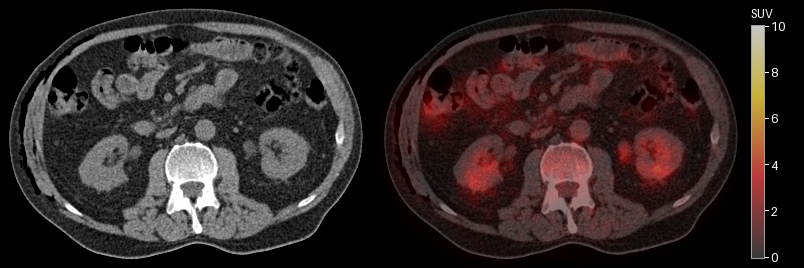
18F-FDG PET/CT, axial view; CT on the left, PET fused with CT on the right.
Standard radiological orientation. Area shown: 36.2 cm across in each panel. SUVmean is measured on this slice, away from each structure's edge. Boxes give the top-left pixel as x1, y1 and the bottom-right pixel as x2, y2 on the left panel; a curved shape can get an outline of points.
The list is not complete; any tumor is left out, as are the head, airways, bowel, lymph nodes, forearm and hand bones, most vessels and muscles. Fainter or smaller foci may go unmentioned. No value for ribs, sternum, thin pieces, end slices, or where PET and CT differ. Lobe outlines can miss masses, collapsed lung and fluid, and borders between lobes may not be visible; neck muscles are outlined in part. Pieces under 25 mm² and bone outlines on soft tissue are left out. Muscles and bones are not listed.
The slice passes through the abdomen.
[{"structure": "left kidney", "location": "x1=260 y1=128 x2=308 y2=178", "uptake": "SUVmean about 2.3"}, {"structure": "right kidney", "location": "x1=78 y1=134 x2=128 y2=188", "uptake": "SUVmean about 2.0"}, {"structure": "aorta", "location": "x1=194 y1=119 x2=214 y2=139", "uptake": "SUVmean about 1.4"}, {"structure": "inferior vena cava", "location": "x1=157 y1=128 x2=173 y2=138"}]